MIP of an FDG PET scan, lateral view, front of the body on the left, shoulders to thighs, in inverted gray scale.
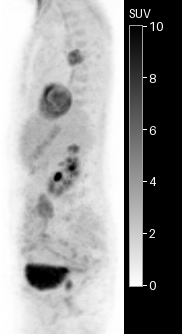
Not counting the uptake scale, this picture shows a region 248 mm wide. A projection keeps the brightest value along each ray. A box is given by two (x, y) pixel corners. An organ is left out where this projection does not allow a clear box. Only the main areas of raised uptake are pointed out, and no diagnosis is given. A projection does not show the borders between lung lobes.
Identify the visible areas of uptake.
Organs that stand out:
Heart: (25, 71)-(74, 124); SUV up to 8.9 here
Bladder: (23, 257)-(83, 292); peak above the display maximum of SUV 10
Kidney region: (36, 138)-(85, 213); peak above the display maximum of SUV 10
Focal uptake at the level of the pelvis, at (64, 278)-(73, 291): SUV up to 7.2 here. A focus of increased uptake lies at the level of the chest, at (67, 48)-(85, 66); SUV up to 7.0 here. Focal uptake at the level of the lower neck, at (36, 0)-(43, 12): SUV up to 5.8 here.
Further increased uptake at (39, 233)-(49, 238) (SUV up to 4.9 here) lies outside the named organs, though on this projection it may overlap them.